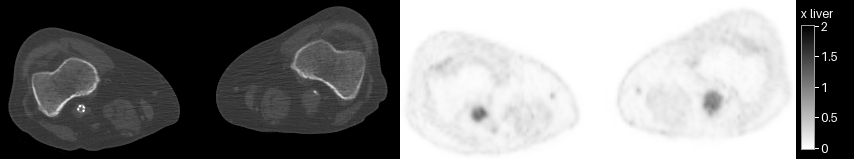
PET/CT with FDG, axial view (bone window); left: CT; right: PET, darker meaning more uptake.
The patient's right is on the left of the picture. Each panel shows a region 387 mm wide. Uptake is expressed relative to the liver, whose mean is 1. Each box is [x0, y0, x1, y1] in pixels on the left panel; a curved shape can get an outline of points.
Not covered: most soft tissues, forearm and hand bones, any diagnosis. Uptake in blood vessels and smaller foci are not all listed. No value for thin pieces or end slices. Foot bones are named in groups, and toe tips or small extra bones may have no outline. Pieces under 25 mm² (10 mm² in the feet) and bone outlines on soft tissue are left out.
At or near the knees.
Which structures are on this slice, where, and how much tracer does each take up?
[{"structure": "left femur", "location": "[290, 39, 364, 100]", "uptake": "mean uptake 0.1 times the liver's"}, {"structure": "right femur", "location": "[31, 57, 99, 116]", "uptake": "mean uptake 0.1 times the liver's"}]